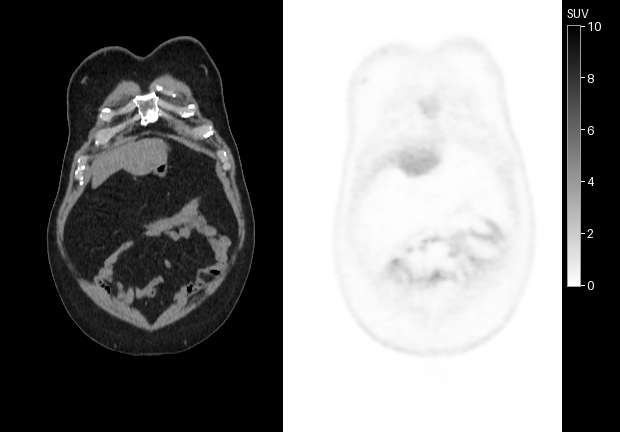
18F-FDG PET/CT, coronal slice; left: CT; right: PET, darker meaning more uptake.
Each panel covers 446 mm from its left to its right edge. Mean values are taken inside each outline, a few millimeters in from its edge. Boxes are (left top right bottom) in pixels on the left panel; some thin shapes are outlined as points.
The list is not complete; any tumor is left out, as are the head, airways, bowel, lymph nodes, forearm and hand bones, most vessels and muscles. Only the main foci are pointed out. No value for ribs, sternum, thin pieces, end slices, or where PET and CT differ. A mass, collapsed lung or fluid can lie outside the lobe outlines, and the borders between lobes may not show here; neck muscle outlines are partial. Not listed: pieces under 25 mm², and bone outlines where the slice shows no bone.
The plane lies in the front part of the trunk.
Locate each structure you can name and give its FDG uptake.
Structures:
- Liver: (90 138 170 188); SUVmean about 1.7
- Stomach: (153 161 166 177)
- Sternum: (134 93 157 123)